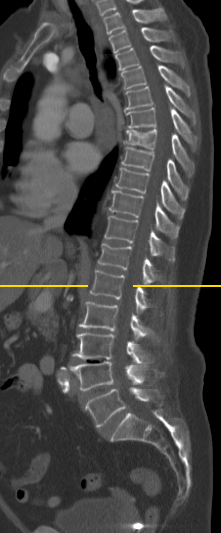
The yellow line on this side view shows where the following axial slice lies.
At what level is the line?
Level: L1.
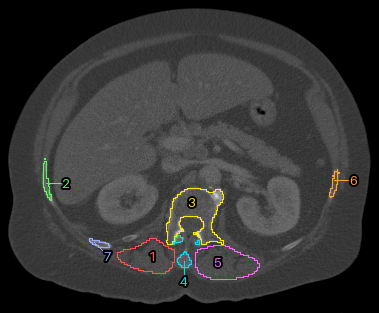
Axial CT, bone window.
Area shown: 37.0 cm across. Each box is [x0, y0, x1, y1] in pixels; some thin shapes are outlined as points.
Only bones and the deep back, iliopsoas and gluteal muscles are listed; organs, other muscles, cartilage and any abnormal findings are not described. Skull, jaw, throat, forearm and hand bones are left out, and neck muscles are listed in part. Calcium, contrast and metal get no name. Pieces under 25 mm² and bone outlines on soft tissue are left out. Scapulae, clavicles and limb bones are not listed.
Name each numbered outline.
1: right deep back muscles
2: right 10th rib
3: L1 vertebra
4: T12 vertebra
5: left deep back muscles
6: left 10th rib
7: right 11th rib
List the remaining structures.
Left 11th rib: [283, 238, 302, 248]
Right 12th rib: [123, 234, 136, 241]
Right psoas: [160, 211, 163, 219]